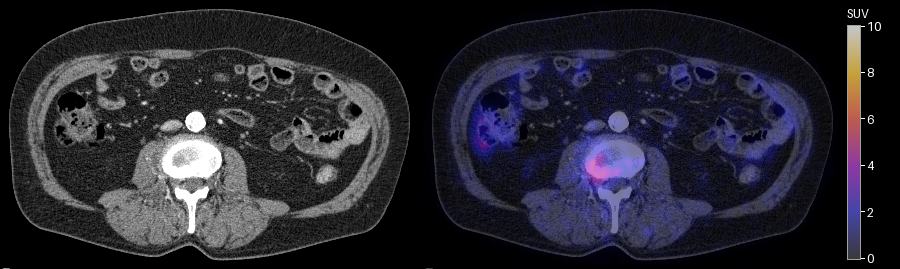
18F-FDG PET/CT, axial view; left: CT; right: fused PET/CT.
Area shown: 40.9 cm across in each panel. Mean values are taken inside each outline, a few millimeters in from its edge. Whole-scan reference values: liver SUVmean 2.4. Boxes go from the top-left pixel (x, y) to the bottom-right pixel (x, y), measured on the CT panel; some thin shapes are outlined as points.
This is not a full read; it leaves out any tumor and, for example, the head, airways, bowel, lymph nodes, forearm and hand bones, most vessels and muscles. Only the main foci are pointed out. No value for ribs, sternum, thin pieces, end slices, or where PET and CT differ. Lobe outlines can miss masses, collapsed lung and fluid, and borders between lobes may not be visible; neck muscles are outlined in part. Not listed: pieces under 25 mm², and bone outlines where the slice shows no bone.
The slice passes through the abdomen.
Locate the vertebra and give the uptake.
At (162, 140) to (221, 178) and outline (207, 186) (206, 196) (199, 196) (195, 202) (193, 230) (188, 232) (190, 211) (185, 199) (176, 196) (176, 188) (192, 194); SUVmean 1.9 away from the focus.
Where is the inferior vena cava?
At (162, 120) to (181, 130).
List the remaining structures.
Right deep back muscles: (110, 199) to (186, 242); SUVmean 0.8
Aorta: (185, 111) to (204, 130); SUVmean 1.2, below the liver
Left deep back muscles: (199, 199) to (264, 244); SUVmean 0.8
Left psoas: (224, 148) to (246, 190); SUVmean 0.9
Right psoas: (134, 143) to (158, 187); SUVmean 1.1
A focus of increased uptake lies in the spine, at (164, 158) to (182, 179); peak SUV 4.8 in this picture.